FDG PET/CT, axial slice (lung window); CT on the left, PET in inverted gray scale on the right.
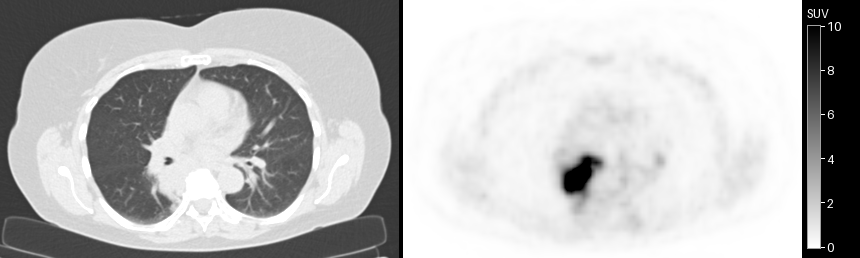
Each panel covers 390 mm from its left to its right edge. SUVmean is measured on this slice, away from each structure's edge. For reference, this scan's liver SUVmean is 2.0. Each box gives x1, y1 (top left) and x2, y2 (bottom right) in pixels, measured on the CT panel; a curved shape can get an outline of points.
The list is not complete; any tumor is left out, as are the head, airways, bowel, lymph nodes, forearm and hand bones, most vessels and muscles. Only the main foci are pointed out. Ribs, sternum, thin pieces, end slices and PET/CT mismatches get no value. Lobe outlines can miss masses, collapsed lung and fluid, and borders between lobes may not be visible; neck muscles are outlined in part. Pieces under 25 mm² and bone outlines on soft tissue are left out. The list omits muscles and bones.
Thoracic level.
The left lower lobe is at x1=225 y1=153 x2=312 y2=216 and x1=231 y1=153 x2=244 y2=158, SUVmean about 0.5, well below the liver. The right lower lobe is at x1=93 y1=165 x2=175 y2=224, SUVmean about 0.5, well below the liver. Right middle lobe at x1=105 y1=125 x2=164 y2=165. Left upper lobe x1=199 y1=65 x2=313 y2=158: SUVmean about 0.5, well below the liver. Right upper lobe x1=87 y1=65 x2=196 y2=173: SUVmean about 0.4, well below the liver. The left atrium is at x1=196 y1=139 x2=220 y2=158. Aorta, x1=174 y1=103 x2=207 y2=130 and x1=217 y1=166 x2=243 y2=192, SUVmean about 1.3, below the liver. The junction of the right ventricular outflow tract and the main pulmonary artery is at x1=201 y1=85 x2=229 y2=118, SUVmean about 0.7, well below the liver. The pulmonary artery is at x1=257 y1=160 x2=263 y2=165.
Increased uptake in the chest, right of the midline, next to the right lower lobe and the spine covers x1=155 y1=151 x2=201 y2=210 (peak over SUV 10, where the scale ends).